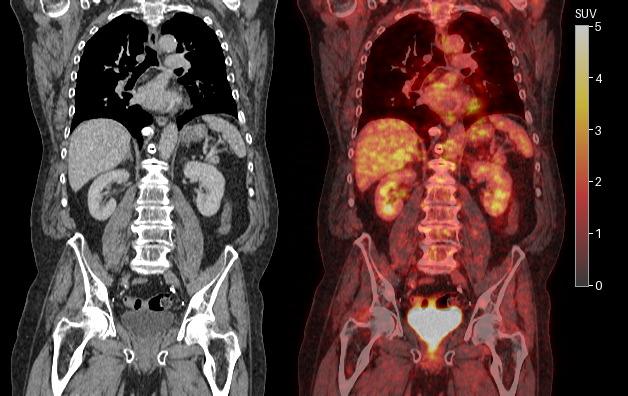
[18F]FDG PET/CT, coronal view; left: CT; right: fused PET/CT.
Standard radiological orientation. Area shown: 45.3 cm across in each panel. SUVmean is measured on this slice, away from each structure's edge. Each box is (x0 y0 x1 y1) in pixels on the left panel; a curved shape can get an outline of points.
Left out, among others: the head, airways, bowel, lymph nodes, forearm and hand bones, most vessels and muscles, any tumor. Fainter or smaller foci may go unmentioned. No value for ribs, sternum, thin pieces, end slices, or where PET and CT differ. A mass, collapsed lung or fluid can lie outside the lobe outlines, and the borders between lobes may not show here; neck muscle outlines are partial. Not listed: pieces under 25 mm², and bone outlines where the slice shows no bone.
The plane lies in the middle of the trunk.
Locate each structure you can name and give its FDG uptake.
Structures:
Right adrenal gland: (123 148 132 160)
Urinary bladder: (121 310 172 337); peak above SUV 5, the top of the scale
Left kidney: (183 160 224 215); SUVmean 2.5, similar to the liver
Right kidney: (87 169 128 220); SUVmean 2.6, similar to the liver
Liver: (68 118 130 190); SUVmean 2.5
Left lower lobe: (177 64 236 128); SUVmean 0.7, well below the liver
Right lower lobe: (70 81 151 145); SUVmean 0.7, well below the liver
Right middle lobe: (99 83 112 83)
Left upper lobe: (161 13 224 80); SUVmean 0.6, well below the liver
Right upper lobe: (77 15 147 85); SUVmean 0.5, well below the liver
Pancreas: (206 156 219 162)
Spleen: outline 204,114 212,114 231,124 238,131 243,141 245,155 242,157 236,155 221,133 210,128 202,119; SUVmean 2.1, below the liver
Stomach: (183 124 205 142); SUVmean 2.8, similar to the liver
Left atrium: (138 81 174 108); SUVmean 2.1, below the liver
Aorta: (159 122 177 157) and (159 36 176 50); SUVmean 2.0, below the liver
Left iliac vein: (164 270 178 286)
Portal and splenic vein: (206 145 215 157)
Pulmonary artery: (167 54 189 68); SUVmean 1.6, below the liver
Left gluteus medius: (229 261 245 326); SUVmean 1.1
Right gluteus medius: (44 246 73 320); SUVmean 0.7
Left gluteus minimus: (214 280 227 329); SUVmean 1.1
Right gluteus minimus: (63 263 84 314); SUVmean 0.8
Left iliopsoas: (173 186 222 292); SUVmean 1.0
Right iliopsoas: (85 186 134 282); SUVmean 1.0
Left ilium and acetabulum: outline 227,244 233,248 236,256 217,285 210,308 214,317 212,322 199,322 185,329 184,333 191,342 185,342 183,339 177,341 178,332 187,312 190,298 220,271 223,266 224,250; SUVmean 0.8
Left inferior pubic (ischiopubic) ramus: (157 349 167 365)
Right ilium and acetabulum: outline 75,233 83,235 85,260 90,269 97,274 97,277 106,287 109,311 111,312 111,320 115,332 113,337 104,335 107,328 95,314 84,314 82,311 86,299 84,272 79,264 76,251 68,243 69,238; SUVmean 0.8
Right inferior pubic (ischiopubic) ramus: (123 349 133 363); SUVmean 0.8
Sacrum: (134 267 162 273)
Right clavicle: (93 0 99 1)
Left femur: (186 319 239 395); SUVmean 0.6
Right femur: (51 310 106 395); SUVmean 0.6
Right humerus: (40 0 69 16); SUVmean 0.6
Left scapula: (221 0 239 10); SUVmean 1.3
Right scapula: (81 0 88 8)
Vertebrae (parts of 11 levels): (134 0 144 1) and (141 2 163 18) and (146 19 159 25) and (141 128 151 132) and (143 131 148 134) and (149 145 154 147) and (148 148 155 153) and (143 158 166 164) and (141 165 167 183) and (137 184 168 204) and (135 206 172 224) and (131 225 172 245) and (131 244 169 266); SUVmean 1.9
Right ribs: (108 8 136 20) and (90 26 97 33) and (79 41 83 50) and (74 56 78 63) and (71 71 76 80) and (69 88 74 97) and (69 105 74 115) and (65 128 69 136) and (62 148 65 157) and (60 173 64 181) and (62 197 66 205)
Left ribs: (167 4 191 12) and (204 17 210 23) and (216 30 221 37) and (221 43 227 50) and (225 56 230 65) and (227 73 233 82) and (232 90 237 100) and (238 111 244 123) and (246 133 250 142) and (248 161 252 170) and (248 188 252 194)
On PET there is increased uptake at (121 306 173 350), in or next to the urinary bladder (peak above SUV 5, the top of the scale). Increased uptake in or close to the right kidney lies at (95 191 97 194) and (98 205 103 211); highest among them: peak above SUV 5, the top of the scale.